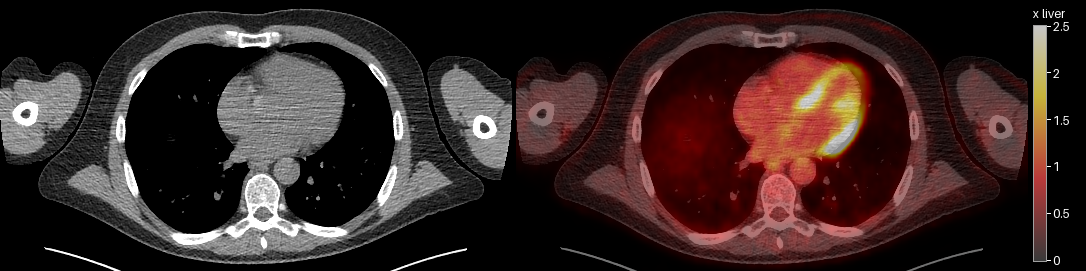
[18F]FDG PET/CT, axial view; left: CT; right: fused PET/CT.
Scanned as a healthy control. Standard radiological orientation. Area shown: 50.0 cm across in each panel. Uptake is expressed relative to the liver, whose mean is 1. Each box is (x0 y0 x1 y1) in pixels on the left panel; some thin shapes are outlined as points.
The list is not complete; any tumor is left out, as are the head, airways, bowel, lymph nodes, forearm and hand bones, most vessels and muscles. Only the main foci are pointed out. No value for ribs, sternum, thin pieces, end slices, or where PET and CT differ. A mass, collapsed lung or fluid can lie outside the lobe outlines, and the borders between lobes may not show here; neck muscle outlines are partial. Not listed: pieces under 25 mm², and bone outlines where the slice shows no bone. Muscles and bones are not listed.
Thoracic level.
| Structure | Location | Uptake |
|---|---|---|
| left lower lobe | (285 133 393 226) | mean uptake 0.3 times the liver's |
| right lower lobe | (126 122 248 233) | mean uptake 0.4 times the liver's |
| right middle lobe | (126 44 264 135) | mean uptake 0.3 times the liver's |
| left upper lobe | outline 293,44 329,45 363,62 386,93 392,135 362,132 335,146 324,147 344,117 347,90 341,76 326,61 306,52 281,51 282,47 | mean uptake 0.3 times the liver's |
| myocardium | outline 317,66 337,71 344,80 347,101 333,135 322,144 306,147 301,142 320,134 334,116 338,101 334,80 328,75 315,76 296,101 291,104 275,102 300,77 | mean uptake 2.3 times the liver's |
| left atrium | (238 122 300 159) | mean uptake 1.1 times the liver's |
| right atrium | (215 80 254 135) | mean uptake 0.9 times the liver's |
| left ventricle | (271 76 337 141) | mean uptake 1.3 times the liver's |
| right ventricle | (251 56 316 101) | mean uptake 0.9 times the liver's |
| aorta | (275 158 300 186) | mean uptake 1.0 times the liver's |